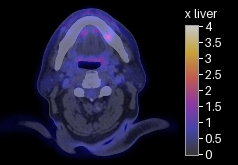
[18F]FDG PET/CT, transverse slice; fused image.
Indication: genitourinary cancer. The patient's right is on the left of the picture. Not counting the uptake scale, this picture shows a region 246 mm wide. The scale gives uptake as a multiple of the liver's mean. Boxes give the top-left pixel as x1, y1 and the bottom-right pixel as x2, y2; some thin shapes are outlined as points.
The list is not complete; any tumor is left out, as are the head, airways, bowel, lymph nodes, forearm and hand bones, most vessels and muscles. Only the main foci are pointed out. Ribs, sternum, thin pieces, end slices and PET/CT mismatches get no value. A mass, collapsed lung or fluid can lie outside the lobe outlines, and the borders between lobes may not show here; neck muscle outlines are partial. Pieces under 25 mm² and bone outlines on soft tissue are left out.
Level of the upper cervical spine.
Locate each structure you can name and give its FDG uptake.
Structures:
- Cervical vertebrae (parts of two levels): x1=84 y1=74 x2=99 y2=85 and x1=93 y1=79 x2=100 y2=86 and x1=82 y1=81 x2=90 y2=87 and x1=102 y1=86 x2=111 y2=94 and x1=74 y1=88 x2=82 y2=96 and x1=100 y1=90 x2=107 y2=97
A focus of increased uptake lies at the level of the upper neck, over 4 cm in front of the spine, at x1=82 y1=31 x2=85 y2=34; up to 1.5 x liver.